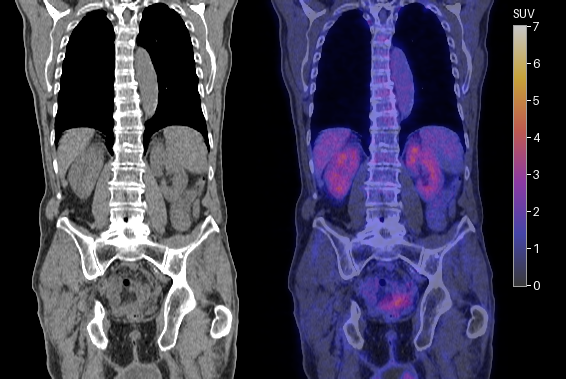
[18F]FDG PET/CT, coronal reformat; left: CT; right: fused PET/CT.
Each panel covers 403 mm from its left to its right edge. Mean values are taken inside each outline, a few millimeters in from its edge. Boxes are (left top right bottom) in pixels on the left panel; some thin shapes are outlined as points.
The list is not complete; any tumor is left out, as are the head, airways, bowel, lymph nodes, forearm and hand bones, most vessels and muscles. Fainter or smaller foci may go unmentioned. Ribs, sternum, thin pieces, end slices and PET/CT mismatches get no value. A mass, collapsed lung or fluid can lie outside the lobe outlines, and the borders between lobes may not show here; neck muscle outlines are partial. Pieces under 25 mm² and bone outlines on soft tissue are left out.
The plane lies in the back part of the trunk.
[{"structure": "left kidney", "location": "(151 144 186 200)", "uptake": "SUVmean 2.7, above the liver"}, {"structure": "right kidney", "location": "(68 144 103 198)", "uptake": "SUVmean 2.7, above the liver"}, {"structure": "liver", "location": "(57 128 93 185)", "uptake": "SUVmean 2.1"}, {"structure": "left lower lobe", "location": "(137 4 209 151)", "uptake": "SUVmean 0.4, well below the liver"}, {"structure": "right lower lobe", "location": "(55 45 114 153)", "uptake": "SUVmean 0.4, well below the liver"}, {"structure": "right upper lobe", "location": "(65 9 114 57)", "uptake": "SUVmean 0.4, well below the liver"}, {"structure": "spleen", "location": "(163 126 207 173)", "uptake": "SUVmean 1.8, similar to the liver"}, {"structure": "aorta", "location": "(135 47 157 119)", "uptake": "SUVmean 1.7, below the liver"}, {"structure": "left gluteus maximus", "location": "(201 349 216 376)", "uptake": "SUVmean 0.5"}, {"structure": "right gluteus maximus", "location": "(41 280 77 378)", "uptake": "SUVmean 0.6"}, {"structure": "left gluteus medius", "location": "(196 233 230 301)", "uptake": "SUVmean 0.8"}, {"structure": "right gluteus medius", "location": "(43 229 79 292)", "uptake": "SUVmean 0.8"}, {"structure": "left gluteus minimus", "location": "(187 253 205 297)"}, {"structure": "left psoas", "location": "(144 167 164 230)", "uptake": "SUVmean 0.7"}, {"structure": "left iliacus", "location": "(168 229 197 247)", "uptake": "SUVmean 0.7"}, {"structure": "right psoas", "location": "(92 163 108 226)", "uptake": "SUVmean 0.8"}, {"structure": "right iliacus", "location": "(74 225 86 232)"}, {"structure": "left ilium, acetabulum and ischium", "location": "outline 208,216 213,218 218,230 208,235 188,253 184,265 185,280 193,293 195,305 181,317 174,344 166,350 161,350 157,340 164,329 165,300 173,282 171,276 163,271 168,250 180,250 188,244 192,244 200,234 201,227", "uptake": "SUVmean 0.8"}, {"structure": "right ilium", "location": "outline 62,216 78,233 91,236 91,252 100,272 100,275 96,275 93,279 87,279 83,273 80,253 73,238 62,228 56,226 57,218", "uptake": "SUVmean 0.9"}, {"structure": "right hip bone", "location": "(87 300 106 348)", "uptake": "SUVmean 0.7"}, {"structure": "sacrum", "location": "(92 236 166 273)", "uptake": "SUVmean 1.1"}, {"structure": "left femur", "location": "(211 306 231 339)", "uptake": "SUVmean 0.4"}, {"structure": "left scapula", "location": "outline 198,2 203,2 203,20 206,26 206,38 214,56 214,76 211,89 208,93 206,91 206,86 209,82 209,77 211,74 211,58 206,48 206,30 200,15 194,12 187,5 188,4 189,6 192,6 193,4 197,4", "uptake": "SUVmean 0.7"}, {"structure": "right scapula", "location": "outline 44,0 57,11 69,9 68,14 63,14 56,21 51,32 51,57 46,69 47,82 50,84 50,89 48,89 46,83 45,66 51,48 50,34 54,23", "uptake": "SUVmean 0.7"}, {"structure": "vertebrae (parts of 16 levels)", "location": "(121 0 130 1) and (104 0 125 12) and (128 0 144 8) and (116 11 138 31) and (116 30 136 46) and (115 45 133 59) and (115 58 133 72) and (114 73 136 85) and (114 86 138 100) and (115 99 139 115) and (113 114 143 128) and (113 131 142 147) and (112 148 144 164) and (109 167 143 185) and (109 188 146 205) and (109 208 144 226) and (104 225 148 239)", "uptake": "SUVmean 1.5"}, {"structure": "right ribs", "location": "(76 4 102 14) and (109 15 112 18) and (67 23 76 31) and (114 26 117 33) and (59 38 67 48) and (57 53 63 63) and (55 69 61 78) and (54 84 58 93) and (53 103 56 117) and (50 131 53 143) and (53 159 56 172)"}, {"structure": "left ribs", "location": "(143 0 156 5) and (171 6 184 16) and (138 13 141 20) and (185 23 193 31) and (191 38 197 48) and (194 54 200 63) and (196 68 202 78) and (198 84 203 97) and (201 105 206 117) and (208 133 211 147) and (209 167 213 179)"}]